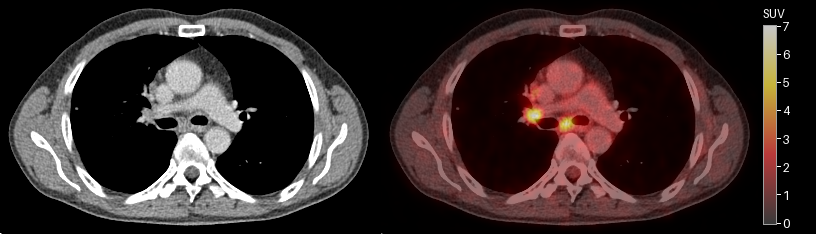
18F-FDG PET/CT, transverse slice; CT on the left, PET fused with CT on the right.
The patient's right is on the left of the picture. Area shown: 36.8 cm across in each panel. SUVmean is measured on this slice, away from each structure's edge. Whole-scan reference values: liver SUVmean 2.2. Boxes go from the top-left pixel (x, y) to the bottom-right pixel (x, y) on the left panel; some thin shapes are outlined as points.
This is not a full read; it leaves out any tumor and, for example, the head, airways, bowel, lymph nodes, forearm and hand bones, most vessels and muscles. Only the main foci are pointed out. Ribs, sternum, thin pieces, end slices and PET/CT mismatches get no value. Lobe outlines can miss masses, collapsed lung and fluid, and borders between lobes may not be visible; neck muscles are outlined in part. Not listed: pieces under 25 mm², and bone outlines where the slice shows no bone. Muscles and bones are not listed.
Chest.
Anatomy and uptake:
- Left lower lobe: (216, 140) to (308, 193); SUVmean 0.4, well below the liver
- Right lower lobe: (84, 131) to (175, 192); SUVmean 0.4, well below the liver
- Left upper lobe: (196, 36) to (312, 146); SUVmean 0.3, well below the liver
- Right upper lobe: (72, 36) to (195, 161); SUVmean 0.4, well below the liver
- Aorta: (166, 60) to (201, 93) and (204, 127) to (231, 153); SUVmean 1.6, below the liver
- Pulmonary artery: outline (209, 84) (220, 90) (226, 104) (240, 120) (237, 130) (222, 126) (203, 107) (176, 109) (161, 115) (153, 113) (158, 105) (188, 99); SUVmean 1.6, below the liver
A focus of increased uptake lies in the chest, right of the midline, next to the right upper lobe and the pulmonary artery, at (144, 106) to (159, 123); peak above SUV 7, the top of the scale. There is a focus of increased uptake in the chest, near the midline (peak SUV 6.4 in this picture), at (177, 116) to (194, 131). There is a focus of increased uptake in the chest, right of the midline, next to the right upper lobe (peak SUV 3.2 in this picture), at (152, 89) to (157, 96).